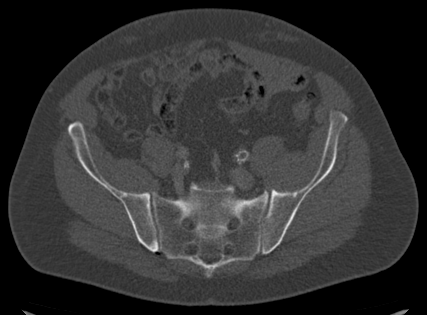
Transverse CT slice, bone window.
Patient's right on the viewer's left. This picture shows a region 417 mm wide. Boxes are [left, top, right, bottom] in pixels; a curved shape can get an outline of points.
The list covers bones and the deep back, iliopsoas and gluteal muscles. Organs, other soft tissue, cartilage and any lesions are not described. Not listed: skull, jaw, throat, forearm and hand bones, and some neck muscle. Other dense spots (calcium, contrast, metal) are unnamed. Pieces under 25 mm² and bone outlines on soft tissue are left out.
The slice passes through the pelvis.
Left iliac bone at outline 331,111 341,111 347,118 336,139 332,169 304,196 281,241 272,251 262,254 260,230 270,206 271,190 293,190 316,172 330,137. Right iliac bone at outline 76,121 84,127 90,154 105,178 126,191 149,193 158,251 150,251 137,240 122,202 94,180 80,163 73,139 68,134 68,125. Sacrum at [153, 185, 267, 277]. Left paraspinal muscles: [231, 265, 238, 269]. Right paraspinal muscles at [174, 259, 201, 272]. The left gluteus maximus is at outline 348,219 356,222 355,232 343,243 284,271 273,274 259,271 263,262 294,242. The right gluteus maximus is at outline 70,221 81,222 97,232 149,252 162,268 161,277 143,274 74,243 66,234 66,224. Left gluteus medius: [291, 135, 369, 234]. Right gluteus medius: [54, 153, 129, 232]. The left gluteus minimus is at [319, 141, 344, 187]. Right gluteus minimus at [66, 142, 72, 152]. Left iliopsoas muscle: [251, 121, 329, 187]. Right iliopsoas muscle: [90, 138, 173, 189].